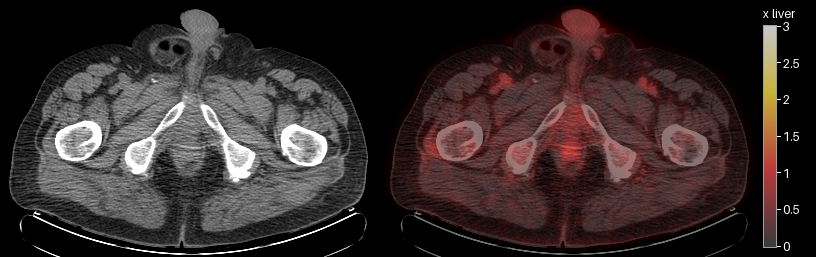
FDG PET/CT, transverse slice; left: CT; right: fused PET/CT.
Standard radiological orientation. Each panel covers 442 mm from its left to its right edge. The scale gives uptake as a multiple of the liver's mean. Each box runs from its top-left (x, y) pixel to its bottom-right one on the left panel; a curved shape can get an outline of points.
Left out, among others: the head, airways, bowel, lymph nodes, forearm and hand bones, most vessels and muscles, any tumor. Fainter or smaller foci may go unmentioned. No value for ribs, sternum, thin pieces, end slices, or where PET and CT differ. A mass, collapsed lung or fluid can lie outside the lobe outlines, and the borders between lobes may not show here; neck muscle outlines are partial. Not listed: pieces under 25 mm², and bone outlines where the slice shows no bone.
The slice passes through the pelvis.
Anatomy and uptake:
- Left gluteus maximus: (204, 171) to (332, 231); about 0.2 x liver
- Right gluteus maximus: (43, 161) to (165, 226); about 0.2 x liver
- Left iliopsoas muscle: (279, 104) to (297, 124); about 0.3 x liver
- Right iliopsoas muscle: (87, 97) to (106, 121); about 0.3 x liver
- Left ischiopubic ramus and ischium: outline (201, 104) (212, 110) (231, 140) (254, 154) (246, 177) (234, 180) (231, 176) (221, 141) (204, 118); about 0.4 x liver
- Right ischiopubic ramus and ischium: outline (180, 102) (184, 106) (177, 118) (154, 135) (154, 146) (145, 169) (140, 173) (132, 172) (125, 160) (128, 147) (149, 137) (166, 114); about 0.5 x liver
- Left femur: (280, 124) to (327, 166); about 0.3 x liver
- Right femur: (55, 121) to (101, 161); about 0.4 x liver